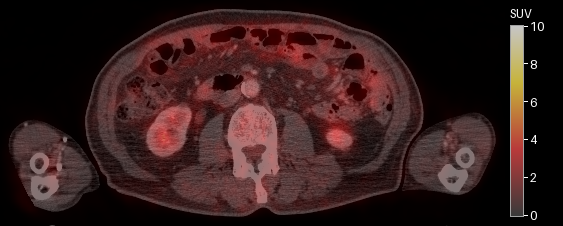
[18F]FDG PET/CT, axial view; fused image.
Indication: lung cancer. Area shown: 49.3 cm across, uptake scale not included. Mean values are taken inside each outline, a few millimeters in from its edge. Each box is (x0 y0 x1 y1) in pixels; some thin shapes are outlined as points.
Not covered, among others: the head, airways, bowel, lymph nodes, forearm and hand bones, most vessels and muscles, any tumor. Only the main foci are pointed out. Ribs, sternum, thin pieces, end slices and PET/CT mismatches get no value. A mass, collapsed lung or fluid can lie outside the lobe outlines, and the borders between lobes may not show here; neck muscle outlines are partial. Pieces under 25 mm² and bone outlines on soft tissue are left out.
Abdomen.
| Structure | Location | Uptake |
|---|---|---|
| left kidney | (326 129 352 148) | SUVmean 2.9 |
| right kidney | (146 106 191 156) | SUVmean 2.6 |
| aorta | (241 78 258 96) | SUVmean 1.8 |
| inferior vena cava | (219 89 240 107) | SUVmean 1.1 |
| left deep back muscles | (267 162 334 201) | SUVmean 0.9 |
| right deep back muscles | (179 171 254 205) | SUVmean 1.1 |
| left psoas | (281 109 312 153) | SUVmean 0.7 |
| right psoas | (198 117 223 161) | SUVmean 0.8 |
| vertebrae (parts of two levels) | (229 105 278 176) and (258 160 269 174) and outline 244,163 252,166 252,171 257,175 260,184 265,189 266,201 258,202 255,179 251,176 243,176 | SUVmean 2.0 |